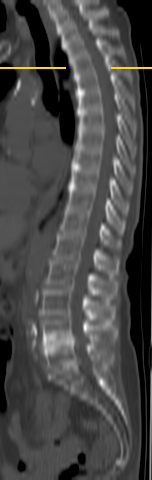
The yellow line on this side view shows where the following axial slice lies.
The slice is at T4.
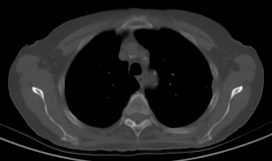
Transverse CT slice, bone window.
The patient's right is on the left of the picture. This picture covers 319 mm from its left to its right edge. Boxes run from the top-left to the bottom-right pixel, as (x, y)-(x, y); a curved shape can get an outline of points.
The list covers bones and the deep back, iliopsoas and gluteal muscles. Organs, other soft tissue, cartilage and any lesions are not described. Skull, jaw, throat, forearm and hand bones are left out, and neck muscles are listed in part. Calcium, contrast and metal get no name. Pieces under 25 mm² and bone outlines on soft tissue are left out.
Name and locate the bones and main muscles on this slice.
The T4 vertebra is at (126, 93)-(148, 114) and (125, 121)-(150, 135). The left 2nd rib is at (181, 31)-(196, 44). Left 3rd rib: (210, 64)-(216, 77). Left 4th rib: (209, 92)-(217, 110). Left 5th rib at (150, 117)-(189, 132). The right 2nd rib is at (77, 35)-(90, 50). Right 3rd rib at (59, 78)-(63, 94). Right 4th rib: (65, 110)-(82, 127). The sternum is at (124, 17)-(150, 28). Left scapula: outline (238, 86) (242, 87) (241, 90) (231, 98) (226, 114) (212, 128) (210, 132) (211, 137) (200, 141) (210, 128) (223, 116) (227, 109) (231, 91). Right scapula at outline (32, 87) (42, 90) (48, 114) (67, 133) (75, 137) (76, 142) (62, 138) (61, 129) (48, 116) (43, 100) (32, 90). Left deep back muscles: (141, 128)-(161, 140). Right deep back muscles at (113, 128)-(134, 141).